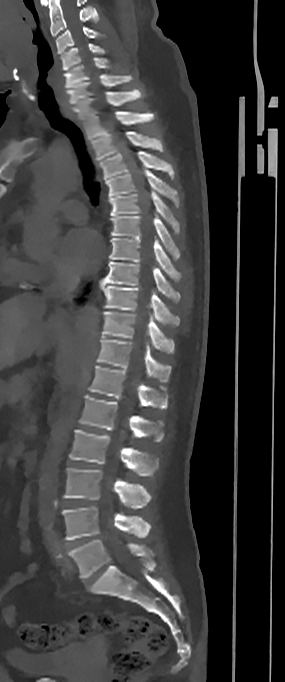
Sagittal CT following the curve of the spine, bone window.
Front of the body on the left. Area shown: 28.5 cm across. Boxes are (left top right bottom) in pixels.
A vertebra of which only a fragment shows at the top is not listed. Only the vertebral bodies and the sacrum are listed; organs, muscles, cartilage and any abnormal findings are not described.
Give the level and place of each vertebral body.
C2 at (49 0 67 33) (only partly shown). The C3 vertebra is at (57 30 71 45). C4 at (63 47 79 63). C5: (66 64 85 81). C6 at (69 82 88 96). C7 at (75 96 94 116). The T1 vertebra is at (85 114 102 135). The T2 vertebra is at (94 134 115 153). The T3 vertebra is at (102 154 125 175). T4 at (110 174 133 193). The T5 vertebra is at (113 194 138 213). T6 at (114 214 139 235). T7: (113 238 139 259). T8: (106 262 139 283). T9 at (108 286 138 308). T10 at (103 310 135 335). The T11 vertebra is at (100 338 132 364). T12 at (92 366 124 395). L1: (82 396 116 427). The L2 vertebra is at (72 430 108 460). L3: (66 468 101 497). The L4 vertebra is at (64 506 99 537). The L5 vertebra is at (73 538 109 575). Sacrum and coccyx: (91 562 190 671).